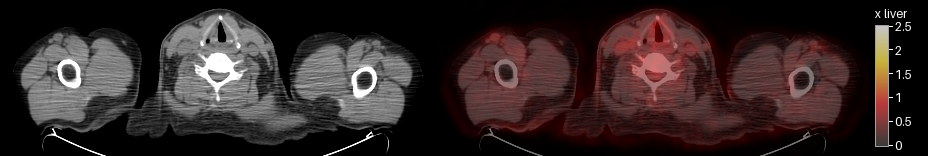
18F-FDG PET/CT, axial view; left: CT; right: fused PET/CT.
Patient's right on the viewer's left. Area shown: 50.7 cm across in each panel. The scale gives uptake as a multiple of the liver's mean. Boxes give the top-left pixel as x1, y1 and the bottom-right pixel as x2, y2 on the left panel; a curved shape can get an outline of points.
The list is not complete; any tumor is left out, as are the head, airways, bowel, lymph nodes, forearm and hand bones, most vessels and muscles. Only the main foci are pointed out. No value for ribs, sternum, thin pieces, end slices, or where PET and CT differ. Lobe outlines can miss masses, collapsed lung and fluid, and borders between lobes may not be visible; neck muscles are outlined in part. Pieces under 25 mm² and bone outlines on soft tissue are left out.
Level of the middle cervical spine.
Structures:
Left deep back muscles (part): x1=224 y1=86 x2=239 y2=103; mean uptake 0.4 times the liver's
Left humerus: x1=352 y1=66 x2=376 y2=97; mean uptake 0.1 times the liver's
Right humerus: x1=57 y1=59 x2=80 y2=87; mean uptake 0.1 times the liver's
Cervical vertebra: outline 213,54 222,54 233,63 240,61 232,69 235,72 244,70 238,79 231,79 219,87 218,99 214,94 214,87 195,71 195,65 203,68 206,65 200,55 208,58